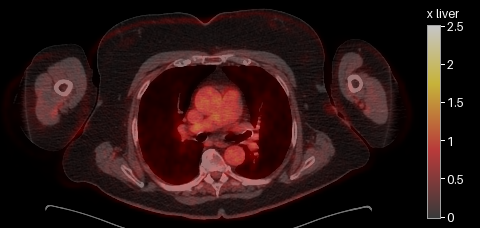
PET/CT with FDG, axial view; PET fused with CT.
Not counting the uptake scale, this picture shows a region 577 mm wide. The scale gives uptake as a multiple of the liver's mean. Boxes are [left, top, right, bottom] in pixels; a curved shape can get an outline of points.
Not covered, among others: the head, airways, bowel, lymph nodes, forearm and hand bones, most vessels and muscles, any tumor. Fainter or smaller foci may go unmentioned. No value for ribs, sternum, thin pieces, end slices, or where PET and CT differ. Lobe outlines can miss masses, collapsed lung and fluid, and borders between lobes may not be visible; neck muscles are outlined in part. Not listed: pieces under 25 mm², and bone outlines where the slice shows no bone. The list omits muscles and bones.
The slice passes through the chest.
Structures:
- Left lower lobe: [236, 147, 285, 178]; mean uptake 0.3 times the liver's
- Right lower lobe: [150, 143, 201, 183]; mean uptake 0.3 times the liver's
- Right middle lobe: [146, 114, 151, 119]
- Left upper lobe: [223, 67, 290, 147]; mean uptake 0.3 times the liver's
- Right upper lobe: [138, 67, 213, 166]; mean uptake 0.2 times the liver's
- Aorta: [194, 88, 220, 113] and [224, 146, 244, 165]; mean uptake 0.9 times the liver's
- Pulmonary artery: [192, 89, 240, 131]; mean uptake 0.9 times the liver's